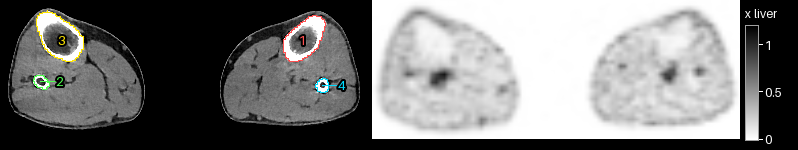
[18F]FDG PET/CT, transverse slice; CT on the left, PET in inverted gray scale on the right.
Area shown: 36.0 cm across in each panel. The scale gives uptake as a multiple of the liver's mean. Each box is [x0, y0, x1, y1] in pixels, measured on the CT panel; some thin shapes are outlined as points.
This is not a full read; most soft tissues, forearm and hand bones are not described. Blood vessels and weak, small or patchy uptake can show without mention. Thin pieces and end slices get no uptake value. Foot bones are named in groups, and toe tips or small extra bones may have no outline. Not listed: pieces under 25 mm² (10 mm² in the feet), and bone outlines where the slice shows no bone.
The slice passes through the lower legs.
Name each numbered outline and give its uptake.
1: left tibia, mean uptake 0.1 times the liver's
2: right fibula
3: right tibia, mean uptake 0.1 times the liver's
4: left fibula